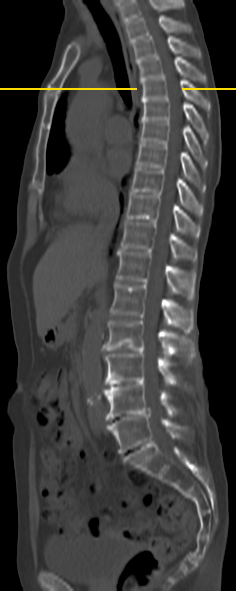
Sagittal CT along the spine; the yellow line, broken over the vertebra, marks the level of the next picture.
The slice is at T5.
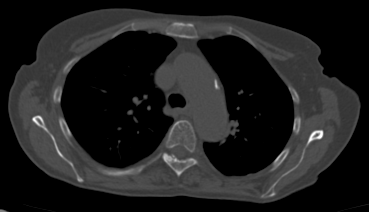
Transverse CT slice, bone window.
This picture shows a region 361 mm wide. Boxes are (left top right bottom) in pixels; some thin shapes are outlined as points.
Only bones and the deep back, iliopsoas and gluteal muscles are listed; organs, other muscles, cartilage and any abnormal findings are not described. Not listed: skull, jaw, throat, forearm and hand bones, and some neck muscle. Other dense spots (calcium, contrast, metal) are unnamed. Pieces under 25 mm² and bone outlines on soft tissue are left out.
The T5 vertebra is at (166 120 195 153) and (162 154 198 174). The left rib 2 is at (227 27 254 46). The left rib 3 is at (289 87 298 102). The left rib 4 is at (293 118 300 134). Left rib 5: (270 149 288 171). Right rib 2: (111 24 135 37). Right rib 3 at (64 58 78 72). The right rib 4 is at (55 87 61 102). Right rib 5 at (59 118 72 145). The right rib 6 is at (105 162 147 174). Sternum: (166 22 196 38). The left scapula is at outline 318,129 322,130 322,137 313,140 306,147 299,164 277,182 274,194 263,196 284,173 299,161 309,135. Right scapula: outline 36,115 42,117 58,149 71,162 82,179 81,181 77,179 69,163 58,154 51,137 32,120. Left paraspinal muscles: (184 169 212 188). Right paraspinal muscles: (141 166 174 185).